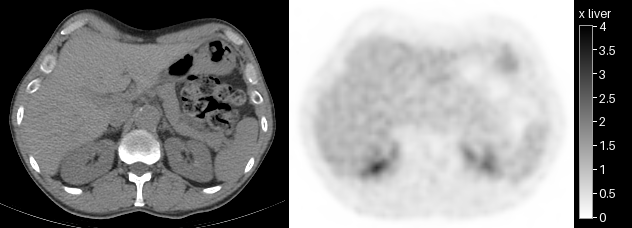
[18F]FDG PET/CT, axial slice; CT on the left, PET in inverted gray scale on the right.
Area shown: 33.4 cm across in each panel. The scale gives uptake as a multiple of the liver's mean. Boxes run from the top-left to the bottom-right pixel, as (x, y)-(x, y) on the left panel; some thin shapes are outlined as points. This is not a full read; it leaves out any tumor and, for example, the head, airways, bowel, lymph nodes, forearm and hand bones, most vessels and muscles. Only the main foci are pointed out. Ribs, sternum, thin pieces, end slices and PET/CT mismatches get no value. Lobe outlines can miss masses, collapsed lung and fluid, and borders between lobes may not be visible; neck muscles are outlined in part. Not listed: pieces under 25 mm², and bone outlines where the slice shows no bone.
Abdominal level.
| Structure | Location | Uptake |
|---|---|---|
| left adrenal gland | (163, 121)-(172, 131) | - |
| right adrenal gland | (108, 128)-(116, 131) | - |
| left kidney | (166, 137)-(211, 181) | mean uptake 1.5 times the liver's |
| right kidney | (61, 140)-(112, 182) | mean uptake 1.6 times the liver's |
| liver | (24, 31)-(198, 175) | here 1.0 times the whole liver's mean |
| pancreas | outline (166, 83) (174, 89) (181, 120) (199, 132) (221, 133) (222, 136) (216, 144) (209, 144) (197, 136) (176, 130) (168, 120) (163, 100) (157, 93) (158, 86) | mean uptake 0.8 times the liver's |
| spleen | (214, 118)-(257, 180) | mean uptake 0.9 times the liver's |
| stomach | (164, 40)-(234, 81) | mean uptake 0.8 times the liver's |
| aorta | (135, 104)-(160, 129) | mean uptake 0.8 times the liver's |
| inferior vena cava | (109, 103)-(131, 126) | mean uptake 0.9 times the liver's |
| left deep back muscles | (144, 180)-(202, 209) | mean uptake 0.4 times the liver's |
| right deep back muscles | (78, 182)-(134, 208) | mean uptake 0.4 times the liver's |
| vertebra | (119, 147)-(159, 163) and (129, 174)-(149, 205) | - |
| right ribs | (27, 81)-(37, 92) and (17, 107)-(22, 123) and (30, 157)-(38, 171) and (64, 187)-(80, 194) | - |
| left ribs | (252, 92)-(262, 103) and (262, 118)-(266, 131) and (245, 158)-(253, 171) and (204, 186)-(220, 193) | - |
On PET there is increased uptake at (194, 161)-(202, 169), in or next to the left kidney (peak uptake 2.3 times the liver's mean). On PET there is increased uptake at (77, 160)-(97, 174), in or next to the right kidney (peak uptake 3.3 times the liver's mean).